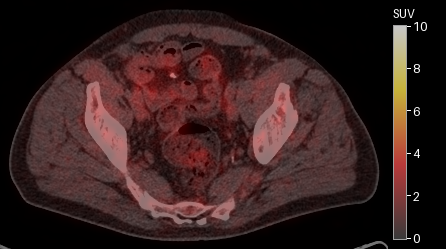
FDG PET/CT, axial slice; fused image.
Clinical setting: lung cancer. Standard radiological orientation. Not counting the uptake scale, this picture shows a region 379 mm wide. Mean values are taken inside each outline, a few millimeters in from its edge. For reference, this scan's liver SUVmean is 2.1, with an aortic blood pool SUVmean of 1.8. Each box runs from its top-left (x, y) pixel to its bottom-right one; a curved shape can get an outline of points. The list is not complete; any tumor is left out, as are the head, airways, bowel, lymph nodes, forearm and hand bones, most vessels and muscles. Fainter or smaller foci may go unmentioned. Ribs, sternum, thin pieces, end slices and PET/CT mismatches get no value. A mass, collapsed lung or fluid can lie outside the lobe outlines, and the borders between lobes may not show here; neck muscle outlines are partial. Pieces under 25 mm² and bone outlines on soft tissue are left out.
The slice passes through the pelvis.
The left iliac artery is at (225, 79) to (236, 100). The right external iliac artery is at (132, 87) to (141, 98). Left external iliac vein: (226, 99) to (238, 120). Right iliac vein: (132, 99) to (145, 120). Left gluteus maximus, outline (339, 165) (348, 165) (352, 172) (352, 181) (345, 188) (283, 201) (242, 223) (232, 221) (237, 210) (276, 182), SUVmean about 0.7. Right gluteus maximus outline (32, 156) (52, 167) (98, 182) (135, 202) (144, 210) (148, 223) (134, 225) (81, 201) (46, 191) (32, 172) (29, 164): SUVmean about 0.7. Left gluteus medius (273, 89) to (348, 177): SUVmean about 0.7. Right gluteus medius, (31, 89) to (108, 177), SUVmean about 0.8. Left gluteus minimus (283, 85) to (312, 154): SUVmean about 0.9. Right gluteus minimus, outline (71, 82) (81, 85) (82, 126) (101, 149) (102, 158) (86, 151) (69, 132) (65, 110), SUVmean about 0.9. The left iliopsoas is at (236, 61) to (299, 120), SUVmean about 1.2. Right iliopsoas, (83, 64) to (131, 123), SUVmean about 1.4. Left ilium (252, 82) to (296, 163): SUVmean about 1.6. The right ilium is at outline (91, 82) (98, 84) (105, 111) (124, 129) (125, 169) (142, 193) (139, 200) (128, 188) (125, 173) (109, 160) (86, 128) (86, 89), SUVmean about 1.7. The sacrum is at (142, 193) to (233, 225), SUVmean about 1.4.